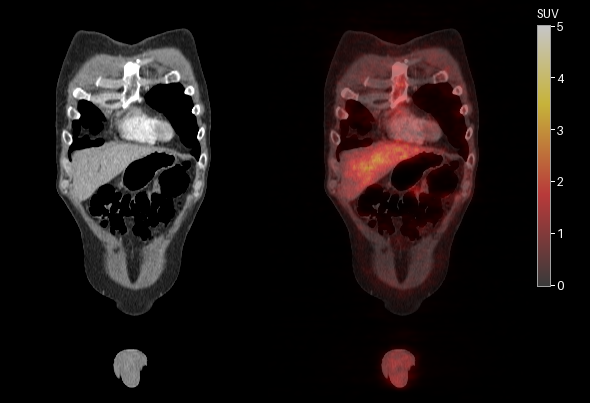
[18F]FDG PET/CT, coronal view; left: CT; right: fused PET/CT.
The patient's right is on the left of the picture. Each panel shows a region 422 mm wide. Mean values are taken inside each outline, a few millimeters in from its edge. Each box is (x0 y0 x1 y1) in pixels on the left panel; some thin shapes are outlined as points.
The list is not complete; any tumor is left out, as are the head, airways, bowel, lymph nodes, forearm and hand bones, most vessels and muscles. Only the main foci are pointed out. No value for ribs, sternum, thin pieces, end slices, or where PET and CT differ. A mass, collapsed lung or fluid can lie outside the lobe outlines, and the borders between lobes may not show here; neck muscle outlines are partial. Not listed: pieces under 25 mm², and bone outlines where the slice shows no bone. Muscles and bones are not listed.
The plane lies in the front part of the trunk.
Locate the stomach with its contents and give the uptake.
At (120 150 176 190); mean SUV 0.3.
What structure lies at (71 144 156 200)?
Liver, mean SUV 1.8.
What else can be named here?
Lower lobe of the right lung: outline 75,129 78,131 76,135 77,139 86,137 90,141 98,141 99,139 103,141 99,145 81,145 80,147 71,147 70,149 73,143 73,131
Lower lobe of the left lung: (191 144 199 158)
Left ventricle: (163 127 169 136)
Middle lobe of the right lung: (73 101 103 132)
Right ventricle: (119 107 157 143); mean SUV 0.9
Upper lobe of the left lung: (145 84 198 147); mean SUV 0.3
Heart muscle: (155 118 175 141)